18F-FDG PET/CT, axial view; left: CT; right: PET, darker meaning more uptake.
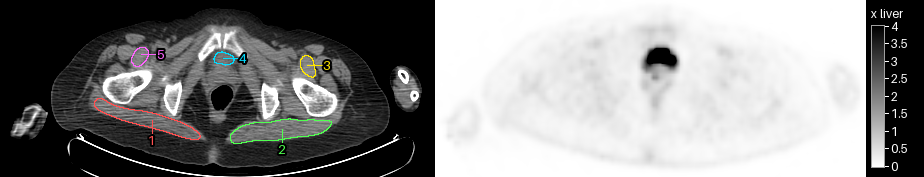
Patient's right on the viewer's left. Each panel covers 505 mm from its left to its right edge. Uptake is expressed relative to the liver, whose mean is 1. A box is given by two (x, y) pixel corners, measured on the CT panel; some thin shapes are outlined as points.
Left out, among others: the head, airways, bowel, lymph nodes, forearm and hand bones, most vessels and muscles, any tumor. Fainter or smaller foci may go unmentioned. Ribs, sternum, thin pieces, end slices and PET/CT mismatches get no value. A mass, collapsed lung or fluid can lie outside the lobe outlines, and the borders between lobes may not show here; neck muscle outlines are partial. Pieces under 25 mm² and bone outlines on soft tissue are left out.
Pelvic level.
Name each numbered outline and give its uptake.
1: right gluteus maximus, about 0.3 x liver
2: left gluteus maximus, about 0.3 x liver
3: left iliopsoas muscle, about 0.3 x liver
4: bladder, peak above the display maximum of 4 x liver
5: right iliopsoas muscle, about 0.4 x liver
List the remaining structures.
Left ischium: (262, 84)-(278, 118); about 0.4 x liver
Left pubis: (223, 31)-(246, 60)
Right ischium: (164, 83)-(180, 114); about 0.5 x liver
Right pelvic bone: (198, 32)-(220, 60)
Left femur: (293, 77)-(336, 116); about 0.3 x liver
Right femur: (103, 69)-(151, 103); about 0.3 x liver